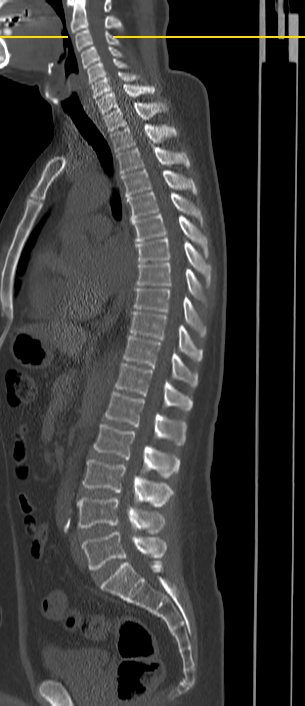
The yellow line on this side view shows where the following axial slice lies.
Level: C3.
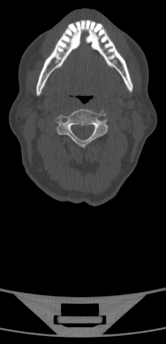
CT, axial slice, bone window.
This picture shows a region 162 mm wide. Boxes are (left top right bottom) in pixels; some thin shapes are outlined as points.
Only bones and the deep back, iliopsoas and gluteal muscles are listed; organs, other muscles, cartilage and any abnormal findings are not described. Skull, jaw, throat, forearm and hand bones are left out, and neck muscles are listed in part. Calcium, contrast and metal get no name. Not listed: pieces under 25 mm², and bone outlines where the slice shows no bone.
Labeled structures:
- C3 vertebra: (55 109 107 147)